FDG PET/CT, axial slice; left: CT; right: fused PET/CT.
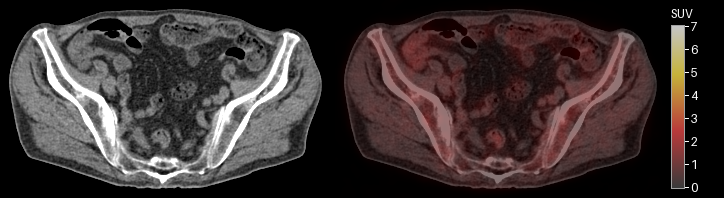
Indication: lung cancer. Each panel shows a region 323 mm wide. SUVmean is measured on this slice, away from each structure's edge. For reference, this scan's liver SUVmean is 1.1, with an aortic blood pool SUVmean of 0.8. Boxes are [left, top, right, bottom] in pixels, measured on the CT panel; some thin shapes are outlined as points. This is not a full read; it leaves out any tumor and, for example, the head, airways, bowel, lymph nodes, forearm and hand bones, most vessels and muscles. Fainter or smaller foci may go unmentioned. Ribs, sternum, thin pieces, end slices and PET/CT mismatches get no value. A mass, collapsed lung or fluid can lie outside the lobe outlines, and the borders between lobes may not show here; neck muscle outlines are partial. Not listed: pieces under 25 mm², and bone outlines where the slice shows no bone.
Pelvic level.
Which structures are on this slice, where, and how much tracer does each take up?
Left iliac artery at [220, 85, 228, 97]. Right iliac artery at [109, 75, 114, 81]. The left iliac vein is at [212, 93, 225, 103]. The right iliac vein is at [103, 78, 114, 94]. Left gluteus maximus outline 280,132 286,132 288,138 283,151 220,171 236,153 265,142: SUVmean about 0.5. Right gluteus maximus outline 33,122 103,156 119,170 120,177 41,148 30,131: SUVmean about 0.5. Left gluteus medius outline 307,62 311,62 316,70 317,84 305,109 292,120 272,127 248,143 241,143 261,113 297,91: SUVmean about 0.6. Right gluteus medius outline 19,59 25,59 29,77 37,91 80,122 88,130 88,137 76,137 60,127 38,120 27,111 15,84 15,65: SUVmean about 0.6. The left gluteus minimus is at outline 295,48 299,48 303,56 296,86 282,100 257,111 261,102 286,83 290,56, SUVmean about 0.6. The right gluteus minimus is at outline 33,47 40,53 49,83 72,102 74,114 39,86 30,63, SUVmean about 0.5. The left iliopsoas is at [223, 64, 266, 95], SUVmean about 0.7. Right iliopsoas, [61, 55, 105, 89], SUVmean about 0.7. Left ilium, outline 287,32 299,40 289,55 285,83 254,107 226,157 213,168 210,156 224,108 229,102 254,92 266,80, SUVmean about 0.9. The right ilium is at outline 39,28 45,28 66,74 90,92 102,96 108,105 114,124 111,157 106,157 101,151 79,108 50,83 46,56 33,38 33,33, SUVmean about 0.9. Sacrum outline 221,110 222,117 209,150 208,166 202,174 178,172 161,181 145,171 126,174 121,169 116,139 127,155 140,161 149,161 155,156 175,158 184,164 197,161 207,141 213,137 213,119: SUVmean about 0.7.